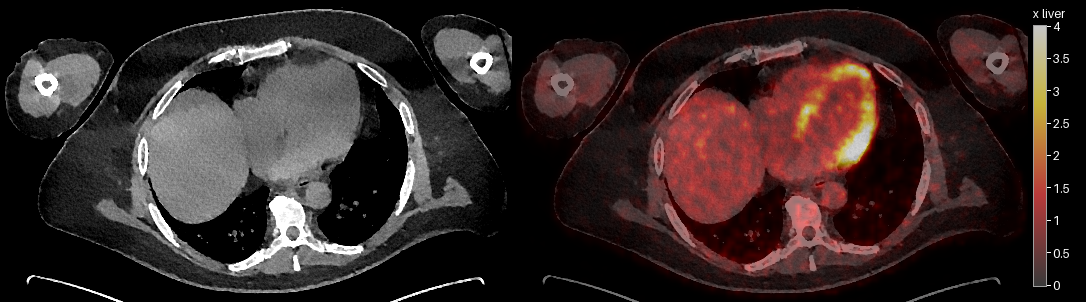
FDG PET/CT, axial slice; CT on the left, PET fused with CT on the right.
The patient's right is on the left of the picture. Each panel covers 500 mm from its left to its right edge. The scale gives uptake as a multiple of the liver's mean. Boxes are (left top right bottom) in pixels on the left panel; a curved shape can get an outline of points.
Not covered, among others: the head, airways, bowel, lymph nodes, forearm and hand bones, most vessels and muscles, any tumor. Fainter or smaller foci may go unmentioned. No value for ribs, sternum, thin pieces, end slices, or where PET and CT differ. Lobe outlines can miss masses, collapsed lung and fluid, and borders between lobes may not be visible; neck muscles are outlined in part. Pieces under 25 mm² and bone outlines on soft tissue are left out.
Level of the lung bases and upper abdomen.
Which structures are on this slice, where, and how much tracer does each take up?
Liver (149 87 248 224): here 1.0 times the whole liver's mean. Left lower lobe (318 127 407 244): mean uptake 0.3 times the liver's. Right lower lobe (156 187 269 263): mean uptake 0.4 times the liver's. Right middle lobe at (183 64 244 88). The left upper lobe is at (376 86 403 128). Myocardium outline 332,62 347,66 356,77 359,122 344,152 334,158 320,159 318,157 340,139 351,116 351,82 344,72 329,70 324,73 314,86 307,109 291,126 288,135 281,126 303,86 326,63: mean uptake 3.2 times the liver's. Left atrium (269 139 317 176): mean uptake 1.0 times the liver's. The right atrium is at (234 102 279 170), mean uptake 0.8 times the liver's. Left ventricle, (289 71 351 156), mean uptake 1.3 times the liver's. The right ventricle is at (252 63 323 129), mean uptake 1.1 times the liver's. Aorta, (305 181 331 209), mean uptake 1.0 times the liver's. The left deep back muscles are at (300 248 334 266), mean uptake 0.4 times the liver's. Right deep back muscles, (263 248 291 270), mean uptake 0.4 times the liver's. The left humerus is at (471 50 492 72), mean uptake 0.2 times the liver's. The right humerus is at (34 72 57 94), mean uptake 0.2 times the liver's. Sternum at (238 41 284 61). The vertebrae (parts of two levels) are at outline 282,198 301,205 303,230 323,244 323,252 301,244 297,247 281,246 271,257 264,257 265,250 281,235 272,205 and (295 261 300 269), mean uptake 1.0 times the liver's. The right ribs are at outline 177,82 180,82 179,89 171,97 162,112 156,118 152,118 155,108 164,94 and (138 139 146 175) and outline 151,203 159,211 163,221 170,228 174,241 179,246 175,246 157,226 149,209 and outline 268,245 262,260 245,269 229,269 229,265 242,262. The left ribs are at (358 63 387 85) and (400 103 413 133) and outline 411,160 413,181 410,193 400,212 395,215 400,206 401,186 405,181 408,163 and (319 240 360 253).